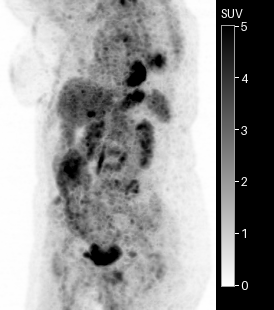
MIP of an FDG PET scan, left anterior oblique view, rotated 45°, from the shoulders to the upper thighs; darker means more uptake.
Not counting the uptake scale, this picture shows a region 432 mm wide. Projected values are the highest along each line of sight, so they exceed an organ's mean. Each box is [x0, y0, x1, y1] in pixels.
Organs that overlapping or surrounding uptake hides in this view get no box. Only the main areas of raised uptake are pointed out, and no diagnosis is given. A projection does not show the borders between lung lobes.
Heart, [82, 48, 147, 96], peak above the display maximum of SUV 5. The liver is at [52, 77, 124, 144], around SUV 3.2 as projected. Spleen, [136, 87, 171, 130], around SUV 2.6 as projected. The left kidney is at [129, 119, 157, 172], peak above the display maximum of SUV 5. The right kidney is at [75, 119, 108, 169], peak above the display maximum of SUV 5. Bladder [81, 243, 122, 268]: peak above the display maximum of SUV 5.
There is a focus of increased uptake over the right iliopsoas muscle (peak above the display maximum of SUV 5), at [96, 150, 105, 171]. A focus of increased uptake lies in the chest, left of the midline, at [146, 53, 166, 69]; peak above the display maximum of SUV 5. Focal uptake over the left iliopsoas muscle, at [118, 152, 126, 163]: peak above the display maximum of SUV 5. Focal uptake over the right paraspinal muscles, at [118, 0, 127, 6]: peak above the display maximum of SUV 5. A focus of increased uptake lies in the chest, near the midline, at [120, 35, 131, 43]; SUV up to 4.9 here. Focal uptake over the spine, at [125, 179, 137, 190]: SUV up to 4.4 here. Uptake next to a vertebra can come from degenerative change or muscle, though infection, inflammation or a tumor can look alike.
Further areas of uptake project over the abdomen or pelvis at [59, 156, 81, 181]; peak above the display maximum of SUV 5.